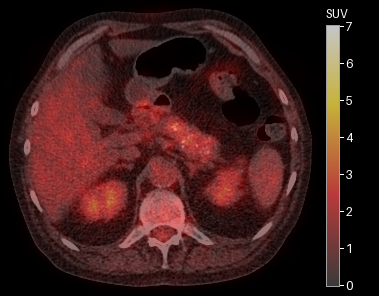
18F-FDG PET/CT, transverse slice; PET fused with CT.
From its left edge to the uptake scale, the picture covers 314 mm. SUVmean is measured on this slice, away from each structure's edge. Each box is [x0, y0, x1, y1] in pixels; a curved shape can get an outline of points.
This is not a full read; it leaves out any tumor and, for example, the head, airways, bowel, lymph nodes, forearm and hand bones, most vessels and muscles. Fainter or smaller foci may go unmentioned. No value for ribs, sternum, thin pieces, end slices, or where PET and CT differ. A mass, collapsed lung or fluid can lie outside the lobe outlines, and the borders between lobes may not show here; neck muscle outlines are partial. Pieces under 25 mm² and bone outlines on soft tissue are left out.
Abdomen.
The left adrenal gland is at [184, 160, 203, 176]. Right adrenal gland at [115, 163, 133, 170]. Gallbladder at [95, 109, 108, 122]. Left kidney [204, 168, 242, 205]: SUVmean about 2.4. The right kidney is at [80, 180, 126, 221], SUVmean about 2.6. The liver is at [30, 45, 122, 221] and [109, 38, 157, 56], SUVmean about 1.7. The pancreas is at [150, 115, 219, 157], SUVmean about 2.2. Spleen [249, 148, 283, 207]: SUVmean about 1.6. Stomach [126, 35, 208, 111]: SUVmean about 0.3. The aorta is at [147, 157, 177, 187], SUVmean about 1.7. Inferior vena cava: [121, 146, 140, 159]. The portal and splenic vein is at [104, 131, 146, 145] and [201, 149, 211, 156], SUVmean about 1.3. The left deep back muscles are at [170, 246, 240, 271], SUVmean about 0.8. The right deep back muscles are at [90, 249, 157, 271], SUVmean about 0.8. Vertebra [140, 195, 185, 267]: SUVmean about 2.1. Right ribs: [32, 100, 37, 114] and [24, 138, 29, 153] and [30, 191, 40, 210] and [120, 228, 141, 247] and [61, 238, 77, 250]. Left ribs at [278, 89, 286, 104] and [292, 128, 296, 139] and [287, 172, 296, 193] and [254, 222, 271, 239] and [186, 227, 213, 244].